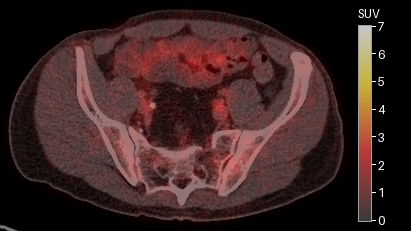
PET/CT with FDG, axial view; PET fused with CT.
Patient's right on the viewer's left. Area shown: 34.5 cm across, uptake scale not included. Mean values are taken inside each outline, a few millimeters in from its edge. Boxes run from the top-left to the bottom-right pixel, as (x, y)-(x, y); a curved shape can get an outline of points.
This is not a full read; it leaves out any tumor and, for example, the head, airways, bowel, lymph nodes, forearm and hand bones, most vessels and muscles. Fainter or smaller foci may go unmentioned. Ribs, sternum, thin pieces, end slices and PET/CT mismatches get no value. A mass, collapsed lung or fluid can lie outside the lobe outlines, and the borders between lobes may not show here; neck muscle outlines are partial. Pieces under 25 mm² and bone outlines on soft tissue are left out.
Pelvis.
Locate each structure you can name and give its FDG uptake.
| Structure | Location | Uptake |
|---|---|---|
| left iliac artery | (220, 89)-(226, 94) | - |
| right iliac artery | (136, 90)-(144, 97) | - |
| left iliac vein | (213, 104)-(227, 120) | - |
| right iliac vein | (136, 100)-(147, 113) | - |
| left deep back muscles | (190, 191)-(215, 206) | SUVmean 0.7 |
| right deep back muscles | (150, 191)-(176, 205) | SUVmean 0.7 |
| left gluteus maximus | (230, 163)-(298, 203) | SUVmean 0.5 |
| right gluteus maximus | outline (42, 134) (50, 135) (77, 154) (107, 167) (126, 180) (141, 200) (134, 203) (120, 199) (57, 165) (43, 148) | SUVmean 0.5 |
| left gluteus medius | outline (316, 86) (323, 89) (326, 113) (315, 142) (303, 153) (277, 160) (258, 170) (253, 168) (257, 155) (271, 138) (302, 113) | SUVmean 0.7 |
| right gluteus medius | outline (54, 60) (61, 66) (59, 97) (62, 105) (83, 130) (104, 146) (106, 159) (47, 133) (37, 122) (36, 103) (43, 70) | SUVmean 0.6 |
| right gluteus minimus | outline (67, 55) (73, 60) (76, 102) (92, 121) (95, 131) (79, 122) (63, 100) (60, 75) (63, 58) | SUVmean 0.6 |
| left iliopsoas | (225, 69)-(293, 128) | SUVmean 0.6 |
| right iliopsoas | (87, 58)-(136, 119) | SUVmean 0.6 |
| left ilium | outline (294, 51) (306, 54) (311, 62) (302, 105) (263, 143) (242, 182) (230, 193) (220, 194) (224, 169) (237, 151) (241, 134) (270, 125) (291, 102) (295, 84) (291, 58) | SUVmean 1.2 |
| right ilium | outline (77, 46) (82, 51) (91, 98) (108, 117) (124, 126) (133, 145) (134, 184) (129, 184) (115, 165) (99, 128) (80, 105) | SUVmean 1.0 |
| sacrum | (129, 129)-(239, 204) | SUVmean 0.9 |